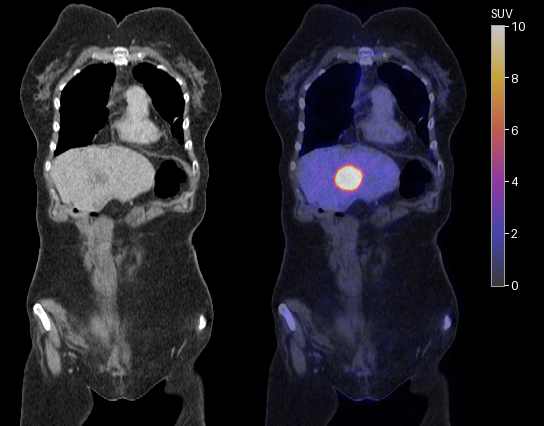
[18F]FDG PET/CT, coronal view; CT on the left, PET fused with CT on the right.
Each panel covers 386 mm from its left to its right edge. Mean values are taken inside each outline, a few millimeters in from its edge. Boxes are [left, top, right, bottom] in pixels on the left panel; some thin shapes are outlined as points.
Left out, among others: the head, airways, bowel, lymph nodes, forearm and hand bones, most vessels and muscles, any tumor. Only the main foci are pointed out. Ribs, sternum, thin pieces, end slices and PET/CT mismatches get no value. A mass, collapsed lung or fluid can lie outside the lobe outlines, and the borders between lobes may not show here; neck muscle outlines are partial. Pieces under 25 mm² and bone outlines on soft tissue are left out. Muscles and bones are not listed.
The plane lies in the front part of the trunk.
On this slice:
- Liver: [51, 145, 153, 211]; SUVmean about 2.0
- Right middle lobe: [56, 99, 108, 153]; SUVmean about 0.3
- Left upper lobe: [134, 66, 183, 142]; SUVmean about 0.3
- Right upper lobe: [62, 66, 114, 106]; SUVmean about 0.4
- Right ventricle: [114, 96, 159, 144]; SUVmean about 1.1
- Pulmonary artery: [126, 86, 144, 97]
There is increased uptake at [88, 163, 117, 190] (peak over SUV 10, where the scale ends).